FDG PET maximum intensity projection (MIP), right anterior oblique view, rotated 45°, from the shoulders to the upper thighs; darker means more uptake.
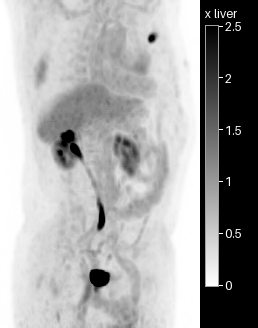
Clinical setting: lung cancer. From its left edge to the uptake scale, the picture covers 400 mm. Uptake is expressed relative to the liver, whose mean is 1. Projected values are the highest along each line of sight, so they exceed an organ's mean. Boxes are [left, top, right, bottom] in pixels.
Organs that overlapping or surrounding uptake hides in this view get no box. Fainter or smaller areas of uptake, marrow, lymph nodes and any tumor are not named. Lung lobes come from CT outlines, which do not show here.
Heart, [92, 59, 161, 103], peak uptake 1.0 times the liver's mean. Liver [36, 82, 148, 148]: projected value about 1.1 x the liver's mean. Right kidney, [49, 127, 84, 178], peak over 2.5 x liver, where the scale ends. Left kidney [108, 132, 144, 183]: peak uptake 2.2 times the liver's mean. Urinary bladder [87, 267, 113, 290]: peak over 2.5 x liver, where the scale ends.
There is a focus of increased uptake in the chest, left of the midline (peak over 2.5 x liver, where the scale ends), at [147, 32, 156, 43].
Further increased uptake at [97, 202, 105, 230] (peak over 2.5 x liver, where the scale ends) lies outside the named organs, though on this projection it may overlap them.